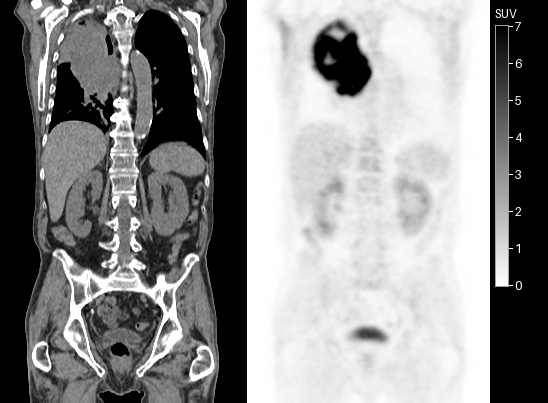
PET/CT with FDG, coronal view; CT on the left, PET in inverted gray scale on the right.
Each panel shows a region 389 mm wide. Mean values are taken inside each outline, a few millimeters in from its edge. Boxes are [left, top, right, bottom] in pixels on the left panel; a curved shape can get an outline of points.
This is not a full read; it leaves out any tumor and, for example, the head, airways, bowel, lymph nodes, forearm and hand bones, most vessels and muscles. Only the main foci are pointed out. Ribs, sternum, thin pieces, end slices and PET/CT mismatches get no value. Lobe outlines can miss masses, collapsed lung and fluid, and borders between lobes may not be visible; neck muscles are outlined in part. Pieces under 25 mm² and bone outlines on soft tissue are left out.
The plane lies in the back part of the trunk.
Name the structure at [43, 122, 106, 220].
Liver, SUVmean 1.1.
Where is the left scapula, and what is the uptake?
Outline 187,9 197,11 199,15 200,44 205,49 210,71 207,102 204,100 205,77 198,53 197,30 194,24 187,20 183,14 183,11; SUVmean 0.9.
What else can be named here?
Left ilium, acetabulum and ischium: outline 189,253 197,255 197,260 174,291 175,316 181,328 180,336 173,343 171,350 153,361 152,365 146,368 141,376 137,376 137,367 144,364 151,355 153,343 156,340 163,318 163,309 158,303 163,279 165,283 175,283 186,269 184,267 184,259; SUVmean 0.7
Spleen: [149, 141, 204, 175]; SUVmean 1.1, similar to the liver
Right kidney: [65, 171, 102, 237]; SUVmean 1.7, above the liver
Right gluteus maximus: [48, 386, 56, 398]
Right gluteus medius: [32, 259, 65, 340]; SUVmean 0.5
Right humerus: [31, 0, 41, 8]
Left gluteus minimus: outline 178,304 192,332 192,338 189,338 186,335 186,332 180,323 178,318
Left femur: [189, 345, 213, 380]; SUVmean 0.2
Right scapula: outline 62,4 65,4 67,14 56,22 48,36 44,75 44,106 40,110 38,108 37,81 40,60 45,53 46,46 45,22 41,15 46,7 52,6 54,9 59,9; SUVmean 0.7
Left kidney: [148, 172, 187, 235]; SUVmean 1.6, above the liver
Right psoas: [99, 187, 108, 220]
Left upper lobe: [135, 11, 188, 65]; SUVmean 0.2, well below the liver
Aorta: [130, 52, 152, 138]; SUVmean 0.8, below the liver
Left gluteus medius: [179, 264, 211, 342]; SUVmean 0.6
Left psoas: outline 140,182 146,211 150,219 149,235 146,235 144,230 145,217 141,205 143,197 139,186
Vertebrae (parts of 16 levels): [115, 0, 122, 5] and [97, 6, 103, 10] and [107, 6, 132, 16] and [107, 13, 133, 35] and [115, 34, 131, 48] and [119, 49, 129, 61] and [121, 62, 126, 65] and [114, 97, 125, 102] and [113, 103, 128, 117] and [111, 116, 132, 134] and [111, 135, 135, 151] and [109, 154, 138, 171] and [111, 174, 136, 192] and [112, 195, 119, 207] and [128, 195, 135, 205] and [107, 217, 117, 230] and [131, 217, 138, 230] and [99, 234, 118, 250] and [131, 234, 140, 250] and [102, 255, 116, 267] and [114, 259, 144, 275]; SUVmean 1.2
Right clavicle: [59, 0, 70, 5]
Right deep back muscles: [97, 0, 112, 8]
Left lower lobe: [141, 54, 204, 156]; SUVmean 0.3, well below the liver
Right ribs: [73, 9, 91, 20] and [57, 34, 62, 44] and [53, 52, 56, 61] and [51, 69, 55, 78] and [49, 84, 54, 93] and [48, 99, 52, 110] and [45, 114, 49, 125] and [42, 135, 45, 143] and [40, 169, 42, 177] and [43, 201, 45, 207]
Right ilium, acetabulum and ischium: outline 55,249 62,249 69,257 72,262 70,271 74,276 80,276 85,270 86,272 86,293 89,301 80,307 79,314 91,357 96,364 102,367 102,376 99,376 89,362 74,350 64,336 64,328 70,316 72,291 64,273 62,262 52,254; SUVmean 0.7
Left deep back muscles: [125, 0, 136, 6]
Sacrum: [87, 270, 162, 301]; SUVmean 1.0
Left ribs: [170, 13, 177, 21] and [134, 15, 140, 21] and [182, 28, 186, 35] and [188, 45, 192, 53] and [192, 66, 196, 74] and [194, 84, 197, 96] and [197, 109, 202, 121] and [203, 137, 206, 149] and [205, 174, 208, 186] and [201, 206, 204, 211]
Right femur: [32, 341, 50, 370]; SUVmean 0.3
Right gluteus minimus: outline 65,298 67,298 68,306 64,315 64,321 61,329 56,335 55,332 57,326 59,325 60,321 64,316 63,302
Right lower lobe: outline 64,62 64,66 70,71 71,78 75,79 78,87 82,90 81,100 79,96 77,97 81,108 83,109 89,103 91,108 94,109 92,113 95,114 97,111 99,114 99,117 97,115 92,117 101,126 105,127 104,130 86,119 63,119 66,114 70,113 70,108 62,114 59,123 49,130 57,93 57,67 and outline 109,97 111,99 111,113 108,116 109,125 107,121 107,116 106,115 105,117 103,113 104,109 101,106 100,108 96,102 98,101 103,107 108,107 109,103 107,101; SUVmean 0.2, well below the liver
Left iliacus: [165, 268, 181, 280]
Left gluteus maximus: [191, 394, 195, 400]
Urinary bladder: [119, 330, 139, 342] and [103, 330, 117, 338]; peak SUV 5.5 in this picture
Increased uptake in or close to the urinary bladder lies at [110, 330, 134, 338]; peak SUV 5.5 in this picture.
An area of increased uptake lies in the chest, right of the midline, next to the right lower lobe, covering [63, 19, 125, 96]; peak above SUV 7, the top of the scale.